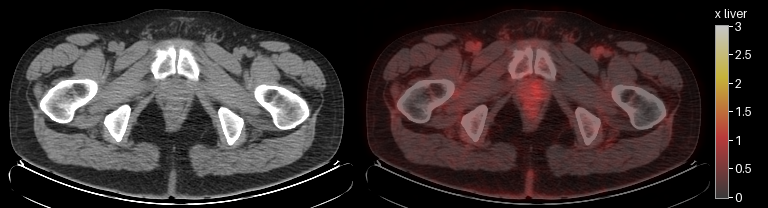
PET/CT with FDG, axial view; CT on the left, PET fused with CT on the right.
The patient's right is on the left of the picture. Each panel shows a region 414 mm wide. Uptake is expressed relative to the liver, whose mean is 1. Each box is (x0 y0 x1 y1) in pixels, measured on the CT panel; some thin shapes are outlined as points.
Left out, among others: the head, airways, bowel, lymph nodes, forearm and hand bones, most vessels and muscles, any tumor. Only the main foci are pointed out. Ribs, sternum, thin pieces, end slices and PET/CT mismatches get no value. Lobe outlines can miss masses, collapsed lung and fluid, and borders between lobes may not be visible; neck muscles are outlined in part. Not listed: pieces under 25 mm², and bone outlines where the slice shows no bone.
Pelvis.
| Structure | Location | Uptake |
|---|---|---|
| right femoral artery | (109 42 115 50) | - |
| left gluteus maximus | (192 128 312 175) | mean uptake 0.2 times the liver's |
| right gluteus maximus | (37 125 156 170) | mean uptake 0.2 times the liver's |
| left iliopsoas | (252 55 278 80) | mean uptake 0.2 times the liver's |
| right iliopsoas | (75 48 104 73) | mean uptake 0.3 times the liver's |
| left ischium | (219 107 242 144) | mean uptake 0.3 times the liver's |
| left hip bone | (177 47 198 80) | mean uptake 0.4 times the liver's |
| right pubic bone | (151 46 175 78) | mean uptake 0.4 times the liver's |
| right ischium | (104 105 129 141) | mean uptake 0.3 times the liver's |
| left femur | (255 84 307 128) | mean uptake 0.1 times the liver's |
| right femur | (40 79 97 122) | mean uptake 0.2 times the liver's |